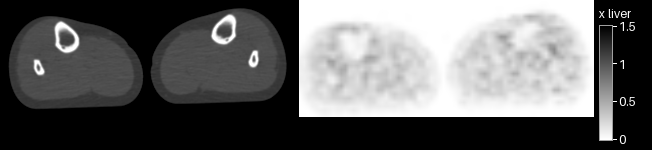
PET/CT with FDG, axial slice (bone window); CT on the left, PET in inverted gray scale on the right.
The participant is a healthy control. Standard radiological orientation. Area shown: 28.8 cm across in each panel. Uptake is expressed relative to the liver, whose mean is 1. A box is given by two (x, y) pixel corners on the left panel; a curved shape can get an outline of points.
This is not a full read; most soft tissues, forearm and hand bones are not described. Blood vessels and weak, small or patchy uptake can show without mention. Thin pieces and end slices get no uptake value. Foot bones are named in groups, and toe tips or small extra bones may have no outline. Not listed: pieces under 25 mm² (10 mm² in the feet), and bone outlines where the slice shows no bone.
The slice passes through the lower legs.
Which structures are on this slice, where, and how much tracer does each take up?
On this slice:
- Left fibula: (248, 49)-(258, 67)
- Right fibula: (33, 59)-(44, 75)
- Left tibia: (211, 14)-(236, 45); mean uptake 0.1 times the liver's
- Right tibia: (54, 21)-(79, 53); mean uptake 0.2 times the liver's